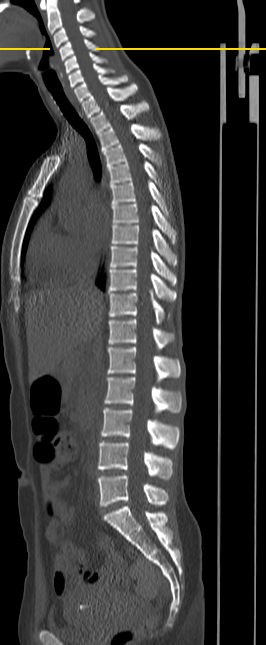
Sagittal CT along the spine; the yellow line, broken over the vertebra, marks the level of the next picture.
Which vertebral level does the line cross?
The slice is at C4.
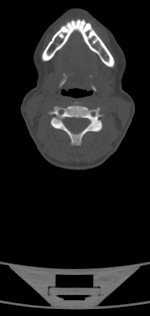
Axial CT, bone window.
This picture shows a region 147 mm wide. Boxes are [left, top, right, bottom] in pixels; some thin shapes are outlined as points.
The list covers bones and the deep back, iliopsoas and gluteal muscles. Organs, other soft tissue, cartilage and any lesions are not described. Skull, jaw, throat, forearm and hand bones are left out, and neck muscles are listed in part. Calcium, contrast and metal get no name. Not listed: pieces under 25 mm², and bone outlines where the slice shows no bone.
Labeled structures:
- C4 vertebra: outline 69,106 83,106 86,107 89,110 94,110 97,109 98,107 98,113 101,115 101,116 99,116 97,118 101,123 101,128 98,131 86,131 85,133 82,134 80,140 80,145 72,145 70,143 72,142 72,140 70,139 69,134 67,133 66,130 61,128 55,128 52,125 52,123 61,123 65,126 65,128 68,130 70,134 77,135 81,134 92,123 92,120 89,119 88,117 62,116 62,114 64,113 64,110 61,108 59,108 57,110 57,114 55,113 50,114 49,113 55,107 61,107 62,109 66,109
- Part of C5: [52, 118, 60, 122]